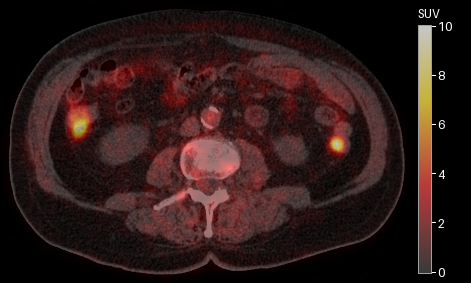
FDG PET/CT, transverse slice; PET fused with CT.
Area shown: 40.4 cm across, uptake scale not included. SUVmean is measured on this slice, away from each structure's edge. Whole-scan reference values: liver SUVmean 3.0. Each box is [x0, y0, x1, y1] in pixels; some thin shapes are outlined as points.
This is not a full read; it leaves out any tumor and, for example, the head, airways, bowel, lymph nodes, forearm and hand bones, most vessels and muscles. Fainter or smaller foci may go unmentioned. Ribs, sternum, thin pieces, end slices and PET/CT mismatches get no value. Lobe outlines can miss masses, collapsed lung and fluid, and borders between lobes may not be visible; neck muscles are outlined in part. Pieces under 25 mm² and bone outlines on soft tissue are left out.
Abdomen.
Left kidney at [276, 136, 307, 163]. Right kidney: [100, 125, 147, 163]. Aorta [200, 107, 219, 127]: SUVmean about 2.7, similar to the liver. Inferior vena cava, [180, 116, 199, 135], SUVmean about 1.6, below the liver. The left deep back muscles are at [217, 196, 283, 241], SUVmean about 1.2. The right deep back muscles are at [130, 205, 203, 241], SUVmean about 1.1. The left psoas is at [244, 144, 267, 183], SUVmean about 1.4. Right psoas, [148, 148, 175, 184], SUVmean about 1.6. Vertebra [180, 139, 239, 178] and outline 188,188 205,196 224,190 229,196 212,210 209,237 205,235 207,212 204,204 194,200 189,192 158,209 154,207 177,193 186,192: SUVmean about 2.3.
There is increased uptake outside the named organs at [71, 112, 88, 137] and [330, 137, 343, 151] (brightest of these: peak over SUV 10, where the scale ends).